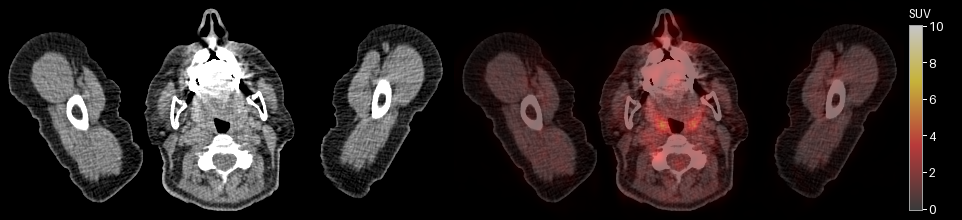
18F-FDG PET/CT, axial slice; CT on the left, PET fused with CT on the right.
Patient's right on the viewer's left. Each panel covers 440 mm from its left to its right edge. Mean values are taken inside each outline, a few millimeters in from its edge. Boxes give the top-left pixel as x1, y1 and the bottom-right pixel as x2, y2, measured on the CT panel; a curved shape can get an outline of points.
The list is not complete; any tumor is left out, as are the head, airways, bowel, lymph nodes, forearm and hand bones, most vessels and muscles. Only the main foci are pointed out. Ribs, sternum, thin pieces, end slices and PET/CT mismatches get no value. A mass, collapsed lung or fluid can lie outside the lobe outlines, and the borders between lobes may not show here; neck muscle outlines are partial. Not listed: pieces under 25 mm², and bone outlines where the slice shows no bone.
Level of the upper cervical spine.
[{"structure": "left humerus", "location": "x1=372 y1=79 x2=390 y2=119", "uptake": "mean SUV 0.9"}, {"structure": "right humerus", "location": "x1=67 y1=94 x2=88 y2=130", "uptake": "mean SUV 0.9"}, {"structure": "cervical vertebrae (parts of three levels)", "location": "x1=212 y1=135 x2=231 y2=145 and x1=197 y1=143 x2=250 y2=169 and x1=220 y1=170 x2=230 y2=182"}]
Focal uptake at the level of the upper neck, right of the midline, in front of the spine, at x1=200 y1=115 x2=215 y2=132: SUV up to 4.9 here. Focal uptake at the level of the upper neck, left of the midline, in front of the spine, at x1=233 y1=116 x2=245 y2=129: SUV up to 4.3 here.